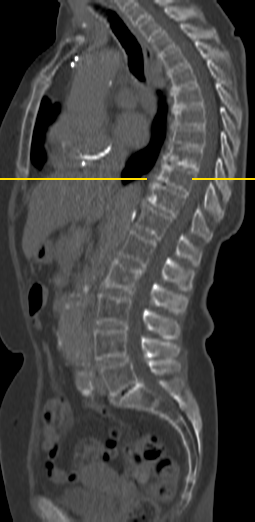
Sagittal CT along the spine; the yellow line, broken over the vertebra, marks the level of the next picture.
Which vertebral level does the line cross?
The slice is at T10.
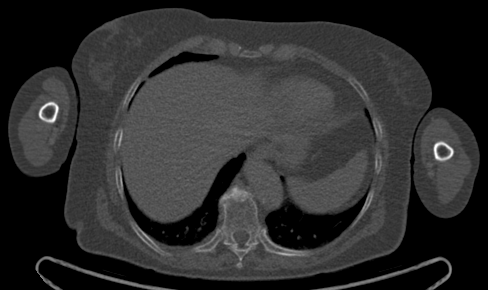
Transverse CT slice, bone window.
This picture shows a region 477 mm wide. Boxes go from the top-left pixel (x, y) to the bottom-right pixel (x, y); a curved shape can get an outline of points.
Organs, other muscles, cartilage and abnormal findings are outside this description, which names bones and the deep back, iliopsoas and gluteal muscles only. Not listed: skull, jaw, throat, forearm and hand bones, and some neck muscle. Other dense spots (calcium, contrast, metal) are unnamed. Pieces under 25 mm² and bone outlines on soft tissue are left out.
Part of T9 at (228, 246) to (255, 259). T10 vertebra at (222, 187) to (260, 246). The left 6th rib is at (350, 80) to (367, 99). Left 7th rib at (373, 118) to (381, 137). Left 8th rib at (375, 155) to (380, 172). Left 9th rib at (351, 190) to (372, 226). Left 10th rib: outline (263, 228) (268, 239) (277, 246) (306, 253) (279, 254) (268, 251) (258, 237) (259, 230). Right 6th rib: (122, 80) to (138, 106). Right 7th rib: (114, 129) to (121, 151). The right 8th rib is at (116, 169) to (123, 197). Right 9th rib: (133, 224) to (169, 254). The right 10th rib is at (194, 228) to (222, 252). Sternum at (242, 51) to (256, 56). The left humerus is at (433, 140) to (453, 161). Right humerus: (38, 101) to (58, 123). Left deep back muscles at (245, 252) to (292, 268). Right deep back muscles: (188, 250) to (235, 266).